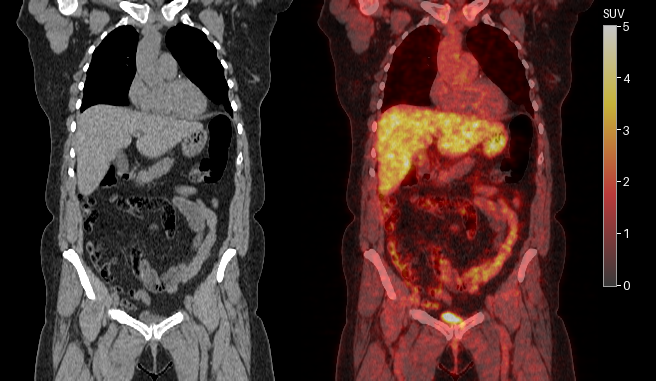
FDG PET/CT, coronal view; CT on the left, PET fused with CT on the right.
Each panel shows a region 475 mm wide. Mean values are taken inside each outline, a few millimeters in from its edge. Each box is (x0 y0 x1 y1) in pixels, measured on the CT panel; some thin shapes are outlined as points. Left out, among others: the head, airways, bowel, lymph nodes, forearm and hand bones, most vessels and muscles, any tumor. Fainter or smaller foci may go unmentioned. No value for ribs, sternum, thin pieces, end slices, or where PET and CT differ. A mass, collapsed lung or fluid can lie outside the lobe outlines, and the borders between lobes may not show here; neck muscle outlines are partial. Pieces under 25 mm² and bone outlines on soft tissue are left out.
The plane lies in the front part of the trunk.
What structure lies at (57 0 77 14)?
Right humerus, SUVmean 1.3.
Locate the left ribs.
At (181 15 191 25) and (202 28 207 35) and (213 41 219 48) and (221 60 226 68) and (227 81 232 87) and (231 101 236 110) and (238 124 240 134) and (237 154 240 164).
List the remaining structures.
Right middle lobe: (81 75 132 110); SUVmean 0.6, well below the liver
Liver: (75 105 202 194); SUVmean 3.2
Right external iliac or femoral vein: (113 297 118 307)
Left upper lobe: (166 24 231 115); SUVmean 0.6, well below the liver
Right external iliac artery: (112 291 116 297)
Right clavicle: (120 2 148 23); SUVmean 1.6
Right gluteus medius: (58 272 69 303); SUVmean 0.9
Right iliopsoas: (86 270 111 311) and (81 321 99 341); SUVmean 1.3
Left external iliac or femoral artery: (186 295 191 301)
Left external iliac or femoral vein: (184 298 191 314)
Left gluteus medius: (231 282 237 292)
Stomach: (181 130 206 157); SUVmean 3.5, similar to the liver
Right gluteus minimus: (68 265 80 297); SUVmean 1.1
Left gluteus minimus: (223 267 232 282); SUVmean 1.1
Myocardium: outline 170,79 189,79 198,84 207,99 205,112 191,117 169,108 164,102 161,90 166,81; SUVmean 1.4, below the liver
Right ventricle: (149 90 179 117); SUVmean 1.5, below the liver
Left clavicle: (162 0 187 20); SUVmean 1.6
Right ilium: outline 67,250 73,250 76,253 93,297 87,296 86,289 82,286 76,268 64,256 63,253; SUVmean 1.4
Left iliopsoas: (192 261 219 329); SUVmean 1.1
Right upper lobe: (87 26 137 76); SUVmean 0.6, well below the liver
Right pubic bone: outline 113,310 114,312 118,310 119,312 127,313 133,319 144,323 147,327 151,327 151,337 145,339 145,336 138,329 124,322 119,322 114,318; SUVmean 1.3
Pancreas: (136 158 172 183); SUVmean 1.4, below the liver
Left pubic bone: (153 312 181 339); SUVmean 1.8
Portal and splenic vein: (133 133 138 136)
Right atrium: (128 75 153 110); SUVmean 1.4, below the liver
Main pulmonary artery: (158 53 176 78); SUVmean 1.7, below the liver
Left ventricle: (172 84 202 112); SUVmean 1.4, below the liver
Gallbladder: (117 150 121 155)
Aorta: (136 32 161 85); SUVmean 1.8, below the liver
Urinary bladder: (139 312 162 324); peak above SUV 5, the top of the scale
Right ribs: (117 19 126 25) and (101 32 106 38) and (88 47 94 53) and (84 64 87 70) and (79 83 83 89) and (76 99 80 108) and (71 122 74 130) and (70 148 73 157) and (68 169 72 175)
Left ilium: outline 229,248 234,250 234,252 228,262 224,265 221,281 218,281 217,278 221,259 225,251; SUVmean 1.3